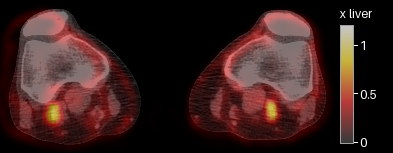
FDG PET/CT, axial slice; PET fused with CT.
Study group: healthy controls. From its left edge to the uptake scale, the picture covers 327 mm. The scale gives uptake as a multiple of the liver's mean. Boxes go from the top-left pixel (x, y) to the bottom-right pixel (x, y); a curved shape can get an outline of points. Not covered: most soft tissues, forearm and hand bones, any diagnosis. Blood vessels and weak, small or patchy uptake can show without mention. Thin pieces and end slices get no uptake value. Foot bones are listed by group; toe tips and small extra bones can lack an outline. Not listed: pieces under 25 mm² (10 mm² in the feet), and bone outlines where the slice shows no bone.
Level of the knees.
Left femur, (225, 35) to (312, 101), mean uptake 0.1 times the liver's. The right femur is at (21, 35) to (108, 103), mean uptake 0.1 times the liver's. Left patella, (264, 13) to (309, 36), mean uptake 0.1 times the liver's. Right patella (23, 11) to (67, 36): mean uptake 0.1 times the liver's.